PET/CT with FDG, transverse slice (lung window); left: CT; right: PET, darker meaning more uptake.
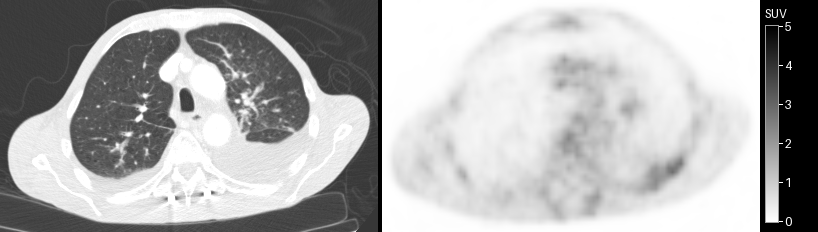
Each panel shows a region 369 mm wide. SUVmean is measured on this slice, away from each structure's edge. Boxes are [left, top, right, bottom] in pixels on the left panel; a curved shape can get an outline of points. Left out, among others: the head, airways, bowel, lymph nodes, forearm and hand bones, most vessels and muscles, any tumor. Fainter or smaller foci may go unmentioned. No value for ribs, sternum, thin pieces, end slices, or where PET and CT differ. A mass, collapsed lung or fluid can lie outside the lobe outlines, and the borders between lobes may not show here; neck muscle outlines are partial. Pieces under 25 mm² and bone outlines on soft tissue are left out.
Chest.
| Structure | Location | Uptake |
|---|---|---|
| left upper lobe | [185, 23, 309, 144] and [227, 87, 237, 107] | SUVmean 0.3 |
| right upper lobe | [70, 29, 180, 180] | SUVmean 0.3 |
| aorta | [190, 65, 223, 99] and [202, 114, 230, 145] | SUVmean 1.2 |
| left deep back muscles | [195, 201, 219, 209] | - |
| right deep back muscles | [150, 199, 181, 214] | - |
| left scapula | outline 342,124 351,127 349,133 335,143 334,150 329,158 302,182 296,191 294,198 292,200 287,199 294,192 295,188 308,171 317,167 332,151 334,134 | - |
| right scapula | outline 40,154 46,157 50,167 64,186 93,201 99,215 84,198 59,185 50,171 40,169 33,164 33,159 | - |
| sternum | [167, 12, 202, 29] | - |
| vertebrae (parts of two levels) | [170, 133, 204, 162] and [171, 168, 184, 182] and [188, 168, 224, 192] and [154, 183, 170, 195] and [184, 186, 193, 201] | - |
| right ribs | [102, 28, 127, 53] and [67, 93, 81, 118] and [62, 140, 70, 156] and outline 166,162 170,166 169,172 146,196 120,202 110,201 116,194 134,190 149,181 and [74, 170, 90, 187] | - |
| left ribs | [227, 14, 240, 18] and [244, 20, 255, 28] and [304, 80, 314, 101] and [310, 117, 318, 136] and [288, 156, 304, 175] and outline 209,162 234,180 251,185 275,186 275,190 264,195 233,191 223,186 218,175 206,169 | - |